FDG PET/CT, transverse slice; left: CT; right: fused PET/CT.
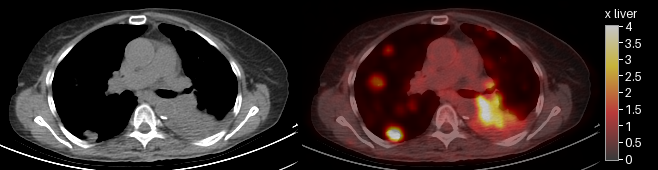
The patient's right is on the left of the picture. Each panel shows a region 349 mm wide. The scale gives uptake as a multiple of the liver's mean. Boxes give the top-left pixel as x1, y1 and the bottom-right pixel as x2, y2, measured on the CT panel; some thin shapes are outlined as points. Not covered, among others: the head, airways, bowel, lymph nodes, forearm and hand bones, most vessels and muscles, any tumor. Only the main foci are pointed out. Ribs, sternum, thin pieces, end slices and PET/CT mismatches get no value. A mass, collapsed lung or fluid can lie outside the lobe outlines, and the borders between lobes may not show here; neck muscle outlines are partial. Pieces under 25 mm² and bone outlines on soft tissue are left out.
The slice passes through the chest.
The right lower lobe is at x1=57 y1=95 x2=137 y2=141, mean uptake 0.4 times the liver's. Left upper lobe, x1=159 y1=24 x2=237 y2=121, mean uptake 0.4 times the liver's. Right upper lobe, x1=52 y1=26 x2=146 y2=107, mean uptake 0.3 times the liver's outside the foci. The aorta is at x1=126 y1=37 x2=153 y2=66 and x1=156 y1=99 x2=174 y2=117, mean uptake 0.8 times the liver's. Pulmonary artery, x1=118 y1=46 x2=176 y2=87, mean uptake 0.8 times the liver's. Left deep back muscles x1=148 y1=139 x2=173 y2=153: mean uptake 0.4 times the liver's. Right deep back muscles x1=116 y1=139 x2=141 y2=152: mean uptake 0.4 times the liver's. Left scapula: x1=225 y1=107 x2=257 y2=138. The right scapula is at x1=35 y1=116 x2=70 y2=146. Sternum at x1=129 y1=15 x2=146 y2=24. Vertebra at x1=130 y1=105 x2=167 y2=145. Right ribs: x1=58 y1=47 x2=70 y2=62 and x1=46 y1=72 x2=52 y2=85 and x1=48 y1=97 x2=55 y2=114 and x1=61 y1=127 x2=89 y2=147. The left ribs are at x1=197 y1=32 x2=216 y2=46 and x1=231 y1=63 x2=239 y2=76 and x1=234 y1=95 x2=241 y2=115 and x1=157 y1=120 x2=162 y2=126 and x1=194 y1=132 x2=224 y2=145.
Focal uptake in the right lung field, in or next to the right lower lobe, at x1=83 y1=125 x2=102 y2=141: peak above 4 times the liver's mean, the top of the scale. An area of increased uptake lies in the chest, left of the midline, next to the left upper lobe, covering x1=171 y1=79 x2=221 y2=130; peak above 4 times the liver's mean, the top of the scale. There is a focus of increased uptake at the edge of the right upper lobe (peak uptake 2.2 times the liver's mean), at x1=68 y1=76 x2=82 y2=87. A focus of increased uptake lies in the right upper lobe, at x1=84 y1=47 x2=89 y2=52; peak uptake 1.8 times the liver's mean.